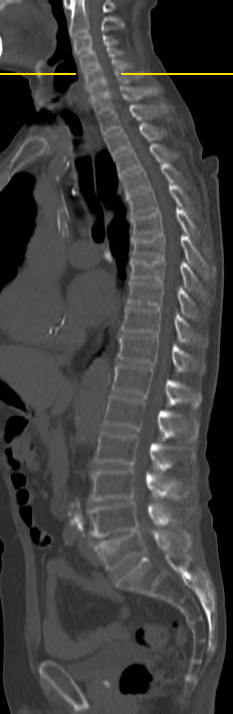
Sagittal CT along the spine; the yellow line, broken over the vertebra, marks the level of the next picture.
The line runs through the body of C5.
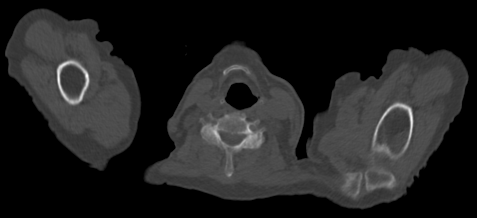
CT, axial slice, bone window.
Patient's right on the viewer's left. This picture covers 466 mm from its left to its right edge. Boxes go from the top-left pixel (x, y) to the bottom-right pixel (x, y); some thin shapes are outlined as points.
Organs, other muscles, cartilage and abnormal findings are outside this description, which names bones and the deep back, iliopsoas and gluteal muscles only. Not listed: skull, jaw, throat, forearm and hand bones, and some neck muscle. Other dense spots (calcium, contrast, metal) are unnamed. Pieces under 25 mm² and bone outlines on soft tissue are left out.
The C5 vertebra is at (200, 113) to (265, 152). Part of C6 at (215, 133) to (237, 175). The left clavicle is at (342, 172) to (362, 196). Left humerus: (369, 101) to (413, 163). Right humerus: (57, 58) to (89, 105). Left scapula: (363, 164) to (395, 190). Left deep back muscles (part): (238, 154) to (256, 173). The right deep back muscles (part) are at (198, 153) to (216, 169).